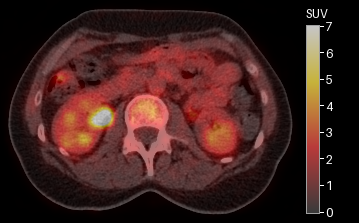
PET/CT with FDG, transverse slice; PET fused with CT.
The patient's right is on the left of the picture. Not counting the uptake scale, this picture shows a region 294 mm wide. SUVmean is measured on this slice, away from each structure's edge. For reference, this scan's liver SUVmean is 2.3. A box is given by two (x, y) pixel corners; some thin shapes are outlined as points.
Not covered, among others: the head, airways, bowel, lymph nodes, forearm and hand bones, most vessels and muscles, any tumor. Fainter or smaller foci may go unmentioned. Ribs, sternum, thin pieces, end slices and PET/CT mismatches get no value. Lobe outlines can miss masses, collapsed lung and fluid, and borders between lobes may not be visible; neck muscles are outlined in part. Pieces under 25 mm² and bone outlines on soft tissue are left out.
Abdomen.
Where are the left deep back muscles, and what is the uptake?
At (157, 147)-(213, 188); SUVmean 0.8.
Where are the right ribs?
At (35, 91)-(40, 103) and (38, 124)-(43, 140) and (60, 147)-(67, 154).
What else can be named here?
Inferior vena cava: (121, 81)-(140, 93)
Pancreas: (117, 74)-(128, 79)
Vertebrae (parts of two levels): (123, 95)-(174, 154) and outline (134, 140) (142, 144) (146, 152) (151, 151) (152, 143) (157, 140) (162, 146) (162, 150) (155, 151) (151, 158) (153, 173) (148, 174) (145, 158) (136, 150) (131, 150) (131, 143); SUVmean 3.1
Right deep back muscles: (78, 154)-(142, 187); SUVmean 0.7
Left psoas: (169, 104)-(190, 134); SUVmean 1.1
Left ribs: (249, 66)-(257, 74) and (262, 91)-(267, 102) and (255, 131)-(262, 146) and (221, 157)-(231, 162)
Right kidney: (52, 95)-(100, 153); SUVmean 3.0, above the liver
Right psoas: (108, 106)-(122, 139); SUVmean 1.3
Stomach: (152, 46)-(173, 54) and (120, 54)-(137, 60)
Left kidney: (194, 109)-(236, 153); SUVmean 2.7, above the liver
Aorta: (148, 75)-(165, 93); SUVmean 1.8, below the liver
On PET there is increased uptake at (79, 134)-(88, 142) and (89, 107)-(113, 127), in or next to the right kidney (brightest of these: peak above SUV 7, the top of the scale).